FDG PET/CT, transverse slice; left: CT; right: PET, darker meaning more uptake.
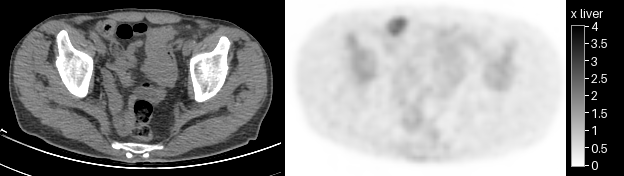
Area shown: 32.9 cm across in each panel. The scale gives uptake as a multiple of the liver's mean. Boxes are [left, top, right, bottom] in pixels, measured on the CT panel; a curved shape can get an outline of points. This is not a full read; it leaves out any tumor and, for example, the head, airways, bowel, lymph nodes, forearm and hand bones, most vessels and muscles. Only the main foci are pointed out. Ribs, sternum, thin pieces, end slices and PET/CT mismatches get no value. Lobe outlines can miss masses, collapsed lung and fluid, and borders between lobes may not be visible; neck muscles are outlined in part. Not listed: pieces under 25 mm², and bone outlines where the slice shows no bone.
Pelvis.
| Structure | Location | Uptake |
|---|---|---|
| left external iliac artery | [189, 40, 195, 47] | - |
| right external iliac artery | [90, 33, 98, 42] | - |
| left external iliac vein | [182, 44, 191, 56] | - |
| right external iliac vein | [96, 40, 105, 54] | - |
| left gluteus maximus | [168, 107, 256, 153] | mean uptake 0.4 times the liver's |
| right gluteus maximus | outline 22,96 84,119 101,133 110,149 100,150 60,133 30,112 24,105 | mean uptake 0.5 times the liver's |
| left gluteus medius | [216, 54, 263, 111] | mean uptake 0.4 times the liver's |
| right gluteus medius | [14, 43, 48, 101] | mean uptake 0.5 times the liver's |
| left gluteus minimus | outline 240,48 248,52 244,74 229,94 218,98 | mean uptake 0.4 times the liver's |
| right gluteus minimus | [34, 38, 66, 92] | mean uptake 0.5 times the liver's |
| left iliopsoas | [194, 27, 238, 52] | mean uptake 0.4 times the liver's |
| right iliopsoas | outline 55,22 66,24 80,32 92,43 92,53 88,55 78,50 63,30 48,30 48,26 | mean uptake 0.6 times the liver's |
| left ilium | [191, 37, 229, 101] | mean uptake 0.9 times the liver's |
| right ilium | [57, 31, 92, 96] | mean uptake 1.1 times the liver's |
| sacrum | [112, 143, 162, 157] | - |
Further areas of uptake in the abdomen or pelvis: [108, 20, 117, 32]; peak uptake 2.3 times the liver's mean.